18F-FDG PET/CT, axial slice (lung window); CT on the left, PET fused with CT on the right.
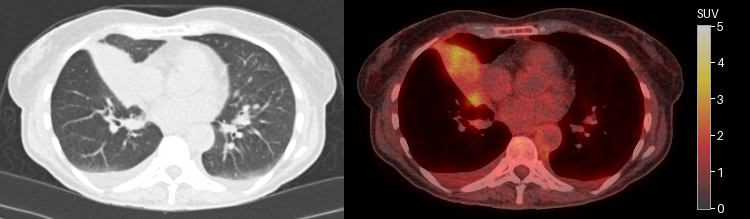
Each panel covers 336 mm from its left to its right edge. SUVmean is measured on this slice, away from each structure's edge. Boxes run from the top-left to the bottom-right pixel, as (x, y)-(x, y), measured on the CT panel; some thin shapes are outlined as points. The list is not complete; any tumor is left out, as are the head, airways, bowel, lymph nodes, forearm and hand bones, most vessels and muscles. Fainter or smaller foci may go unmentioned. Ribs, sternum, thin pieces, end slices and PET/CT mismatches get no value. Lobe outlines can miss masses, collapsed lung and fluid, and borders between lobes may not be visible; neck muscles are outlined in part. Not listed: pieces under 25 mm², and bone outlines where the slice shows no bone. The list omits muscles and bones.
The slice passes through the chest.
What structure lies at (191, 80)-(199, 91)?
Left ventricle.
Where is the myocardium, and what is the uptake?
At (194, 71)-(222, 99); SUVmean about 1.2.
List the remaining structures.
Right middle lobe: (99, 34)-(165, 62)
Left lower lobe: (202, 77)-(295, 182); SUVmean about 0.6
Left atrium: (151, 94)-(212, 127); SUVmean about 1.4
Aorta: (186, 123)-(213, 150) and (166, 72)-(189, 95); SUVmean about 1.4
Left upper lobe: (185, 34)-(286, 105); SUVmean about 0.4
Right atrium: (133, 60)-(162, 101); SUVmean about 1.3
Right lower lobe: (51, 51)-(162, 171); SUVmean about 0.5
Right ventricle: (170, 45)-(212, 73); SUVmean about 1.1
A focus of increased uptake lies in the chest, right of the midline, next to the right middle lobe, at (101, 46)-(128, 71); peak SUV 3.3 in this picture. There is a focus of increased uptake in the chest, right of the midline, next to the right lower lobe (peak SUV 3.2 in this picture), at (120, 93)-(131, 103).